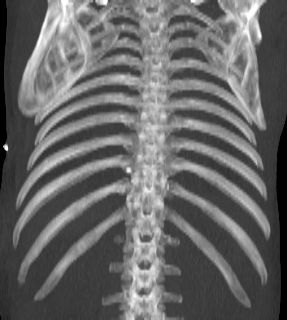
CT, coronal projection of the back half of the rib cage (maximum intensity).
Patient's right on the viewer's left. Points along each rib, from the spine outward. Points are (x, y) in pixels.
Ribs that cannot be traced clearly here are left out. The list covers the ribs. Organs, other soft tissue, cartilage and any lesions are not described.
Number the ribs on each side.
Right 1st rib: (101, 11)
Right 3rd rib: (124, 26)
Right 4th rib: (125, 41)
Right 5th rib: (126, 58) (105, 63) (85, 74)
Right 6th rib: (125, 78) (104, 79) (83, 87)
Right 7th rib: (124, 98) (103, 99) (82, 104)
Right 8th rib: (123, 116) (102, 118) (81, 124)
Right 9th rib: (122, 138) (100, 141) (79, 149)
Right 10th rib: (120, 160) (99, 165) (77, 174)
Right 11th rib: (118, 186) (97, 194) (75, 209)
Right 12th rib: (116, 216) (95, 234) (73, 251)
Left 2nd rib: (202, 17)
Left 3rd rib: (182, 25) (202, 28)
Left 4th rib: (184, 41)
Left 5th rib: (184, 62) (205, 66)
Left 6th rib: (183, 84) (204, 85) (224, 94)
Left 7th rib: (182, 103) (203, 104) (223, 113)
Left 8th rib: (181, 121) (201, 126) (222, 133)
Left 9th rib: (179, 143) (200, 148) (220, 157)
Left 10th rib: (178, 164) (198, 170) (218, 180)
Left 11th rib: (176, 188) (196, 199) (216, 213)
Left 12th rib: (174, 217) (195, 235) (215, 255)